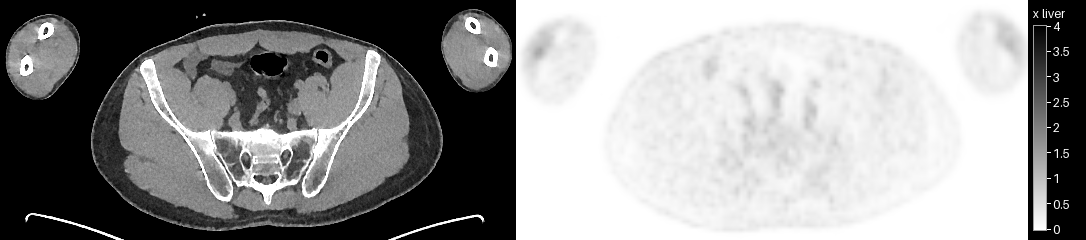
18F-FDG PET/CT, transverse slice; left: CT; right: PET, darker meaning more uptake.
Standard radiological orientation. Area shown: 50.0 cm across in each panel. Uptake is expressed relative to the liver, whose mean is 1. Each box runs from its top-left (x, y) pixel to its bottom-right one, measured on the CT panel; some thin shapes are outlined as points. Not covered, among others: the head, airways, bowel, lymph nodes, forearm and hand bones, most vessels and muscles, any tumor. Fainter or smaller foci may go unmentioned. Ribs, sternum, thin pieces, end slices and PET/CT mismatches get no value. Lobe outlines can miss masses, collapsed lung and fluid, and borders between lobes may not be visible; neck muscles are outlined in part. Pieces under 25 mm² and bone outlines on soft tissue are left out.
Pelvic level.
On this slice:
Left iliac artery: (294, 80) to (302, 87)
Right iliac artery: (223, 82) to (230, 89)
Left iliac vein: (291, 99) to (300, 115)
Right iliac vein: (229, 90) to (234, 103)
Left paraspinal muscles: (275, 190) to (299, 207); about 0.2 x liver
Right paraspinal muscles: (235, 188) to (262, 209); about 0.2 x liver
Left gluteus maximus: outline (397, 148) (404, 153) (404, 160) (393, 172) (339, 203) (314, 206) (315, 199) (332, 179); about 0.2 x liver
Right gluteus maximus: (124, 156) to (214, 212); about 0.2 x liver
Left gluteus medius: (334, 76) to (404, 169); about 0.2 x liver
Right gluteus medius: (120, 90) to (197, 173); about 0.2 x liver
Right gluteus minimus: outline (138, 79) (142, 80) (151, 104) (165, 124) (157, 123) (147, 115) (138, 93)
Left iliopsoas muscle: (297, 60) to (364, 126); about 0.2 x liver
Right iliopsoas muscle: (161, 71) to (231, 129); about 0.2 x liver
Left iliac bone: outline (368, 49) (380, 53) (374, 94) (338, 145) (323, 186) (317, 194) (307, 197) (302, 192) (302, 184) (315, 155) (318, 130) (337, 126) (355, 108); about 0.3 x liver
Right iliac bone: outline (146, 58) (151, 58) (154, 63) (158, 83) (172, 112) (195, 132) (209, 130) (215, 157) (232, 188) (229, 200) (219, 200) (213, 195) (187, 142) (153, 105) (140, 69); about 0.4 x liver
Sacrum: (212, 130) to (317, 204); about 0.5 x liver